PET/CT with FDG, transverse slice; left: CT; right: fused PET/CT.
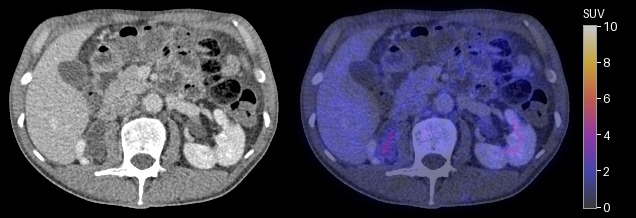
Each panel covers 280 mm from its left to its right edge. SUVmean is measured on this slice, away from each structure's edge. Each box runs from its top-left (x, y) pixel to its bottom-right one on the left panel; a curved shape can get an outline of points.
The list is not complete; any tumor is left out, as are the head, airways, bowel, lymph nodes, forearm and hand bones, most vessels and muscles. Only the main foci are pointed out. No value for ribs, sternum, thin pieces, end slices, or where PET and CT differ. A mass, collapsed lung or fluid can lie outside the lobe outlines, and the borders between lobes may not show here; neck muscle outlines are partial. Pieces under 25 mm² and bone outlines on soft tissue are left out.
Abdomen.
| Structure | Location | Uptake |
|---|---|---|
| gallbladder | (57, 60) to (84, 86) | SUVmean 0.9 |
| left kidney | (184, 110) to (244, 167) | SUVmean 2.1 |
| liver | (25, 27) to (93, 164) | SUVmean 1.6 |
| pancreas | (105, 67) to (146, 99) | SUVmean 1.6 |
| stomach | (93, 43) to (120, 66) | SUVmean 1.2 |
| aorta | (142, 93) to (161, 112) | SUVmean 1.6 |
| inferior vena cava | (114, 94) to (135, 113) | SUVmean 1.6 |
| left deep back muscles | (145, 176) to (223, 204) | SUVmean 0.7 |
| right deep back muscles | (65, 173) to (137, 203) | SUVmean 0.7 |
| left psoas | (165, 123) to (178, 161) | - |
| right psoas | (105, 127) to (118, 163) | SUVmean 1.2 |
| vertebra | outline (142, 117) (157, 119) (163, 125) (164, 142) (157, 158) (150, 153) (138, 152) (129, 159) (138, 170) (146, 170) (156, 162) (163, 168) (143, 180) (139, 204) (141, 185) (138, 176) (94, 173) (120, 168) (124, 164) (122, 128) (125, 123) | SUVmean 1.9 |
| right ribs | (22, 73) to (30, 82) and (17, 113) to (23, 126) and (34, 151) to (43, 159) | - |
| left ribs | (259, 71) to (264, 81) and (264, 113) to (269, 126) | - |